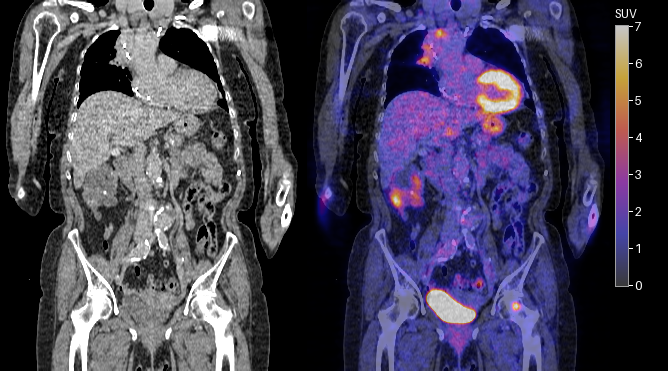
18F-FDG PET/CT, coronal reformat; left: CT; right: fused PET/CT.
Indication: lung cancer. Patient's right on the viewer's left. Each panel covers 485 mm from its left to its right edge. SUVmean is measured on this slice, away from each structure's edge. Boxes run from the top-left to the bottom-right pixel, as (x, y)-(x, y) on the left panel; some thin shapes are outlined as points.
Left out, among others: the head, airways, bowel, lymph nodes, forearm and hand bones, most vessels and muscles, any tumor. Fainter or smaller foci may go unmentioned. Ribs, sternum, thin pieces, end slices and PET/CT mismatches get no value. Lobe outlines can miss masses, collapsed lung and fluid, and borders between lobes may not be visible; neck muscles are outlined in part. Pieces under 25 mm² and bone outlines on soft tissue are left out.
The plane lies in the middle of the trunk.
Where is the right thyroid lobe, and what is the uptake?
At (129, 0)-(143, 14); SUVmean 1.4.
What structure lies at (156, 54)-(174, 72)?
Pulmonary artery, SUVmean 2.3.
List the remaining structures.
Left ribs: (174, 22)-(184, 27) and (193, 30)-(198, 35) and (207, 43)-(210, 51) and (213, 60)-(217, 66) and (219, 77)-(223, 85) and (225, 92)-(229, 100) and (229, 109)-(233, 117) and (233, 129)-(236, 138) and (234, 148)-(238, 158)
Right ribs: (108, 26)-(117, 29) and (91, 36)-(97, 42) and (81, 51)-(85, 57) and (77, 66)-(80, 74) and (76, 82)-(78, 89) and (74, 97)-(78, 104) and (71, 114)-(76, 121) and (68, 133)-(72, 138) and (66, 152)-(70, 160) and (65, 171)-(69, 177)
Stomach: (173, 114)-(198, 136); SUVmean 3.9
Pancreas: (164, 133)-(182, 149); SUVmean 1.9
Liver: (72, 92)-(179, 188); SUVmean 2.1
Right ilium and acetabulum: outline (73, 229) (76, 229) (78, 246) (84, 258) (108, 283) (117, 307) (118, 312) (116, 314) (111, 303) (107, 303) (101, 297) (90, 297) (88, 295) (88, 279) (77, 256) (77, 251) (68, 237) (68, 232); SUVmean 1.0
Right gluteus minimus: (72, 259)-(85, 303); SUVmean 0.7
Right inferior pubic (ischiopubic) ramus: (130, 328)-(136, 340)
Left femur: (190, 296)-(233, 370); SUVmean 0.9 away from the focus
Right lower lobe: (77, 82)-(108, 106); SUVmean 0.2
Myocardium: outline (179, 69) (198, 69) (209, 77) (217, 92) (217, 96) (210, 108) (207, 110) (185, 110) (169, 100) (166, 92) (173, 92) (188, 105) (200, 107) (211, 96) (207, 82) (198, 74) (189, 72) (178, 81) (174, 81) (171, 75); SUVmean 6.6
Left scapula: (218, 11)-(222, 16)
Left upper lobe: outline (171, 28) (175, 30) (190, 30) (204, 43) (214, 62) (223, 95) (218, 89) (218, 84) (205, 72) (178, 61) (170, 55) (166, 55) (159, 48) (162, 37) and (218, 99)-(226, 110); SUVmean 0.6
Inferior vena cava: (129, 146)-(149, 228); SUVmean 1.5
Right gluteus medius: (56, 242)-(75, 308); SUVmean 0.8
Left inferior pubic (ischiopubic) ramus: (165, 328)-(170, 338)
Left clavicle: (190, 0)-(201, 8)
Aorta: (132, 32)-(165, 87) and (146, 152)-(161, 184) and (154, 212)-(172, 229); SUVmean 1.9
Left iliopsoas: outline (179, 234) (183, 236) (192, 260) (196, 262) (201, 259) (212, 260) (224, 244) (221, 258) (200, 276) (191, 278) (180, 256) (176, 239); SUVmean 0.9
Left external iliac vein: (180, 272)-(190, 288)
Portal and splenic vein: (112, 131)-(135, 145) and (164, 142)-(168, 147); SUVmean 1.4
Right ventricle: (160, 96)-(175, 106)
Right common iliac vein: (134, 230)-(144, 241)
Left ventricle: (166, 73)-(210, 106); SUVmean 5.3
Left humerus: (243, 2)-(253, 20) and (283, 174)-(287, 179)
Right atrium: (132, 77)-(162, 104); SUVmean 2.1
Right iliac artery: (122, 238)-(150, 263) and (114, 274)-(118, 278); SUVmean 2.1
Left gluteus medius: (230, 245)-(247, 297); SUVmean 1.0
Right upper lobe: (80, 30)-(118, 72); SUVmean 0.4
Right humerus: (32, 9)-(59, 102) and (18, 189)-(23, 198); SUVmean 0.7
Left thyroid lobe: (144, 0)-(160, 18); SUVmean 1.1
Right iliac vein: (115, 277)-(121, 284)
Right scapula: (43, 0)-(56, 8) and (70, 13)-(77, 21); SUVmean 0.9
Right middle lobe: (80, 67)-(132, 95); SUVmean 0.5
Left common iliac artery: (155, 230)-(168, 250); SUVmean 1.5
Urinary bladder: (122, 296)-(173, 321); peak above SUV 7, the top of the scale
Left ilium and acetabulum: outline (227, 232) (231, 232) (235, 236) (236, 243) (232, 245) (217, 275) (217, 280) (214, 283) (215, 295) (212, 297) (199, 297) (188, 305) (187, 312) (184, 314) (188, 294) (195, 281) (222, 258) (227, 244); SUVmean 1.0
Left gluteus minimus: (218, 264)-(231, 299); SUVmean 0.8
Left iliac artery: (176, 257)-(182, 263)
Right femur: (69, 294)-(111, 370); SUVmean 0.7
Right clavicle: (68, 2)-(92, 12) and (58, 0)-(65, 3); SUVmean 0.6
Right iliopsoas: outline (126, 219) (128, 219) (131, 231) (125, 254) (113, 272) (111, 280) (107, 282) (85, 258) (83, 251) (90, 257) (91, 255) (96, 255) (108, 260) (113, 240) (118, 230) (126, 222); SUVmean 1.0
Focal uptake in the left femur, at (205, 304)-(212, 308): peak above SUV 7, the top of the scale. A focus of increased uptake lies in the chest, right of the midline, next to the aorta, at (127, 28)-(137, 36); peak SUV 6.4 in this picture. There is a focus of increased uptake in the chest, right of the midline (peak SUV 5.3 in this picture), at (112, 56)-(122, 63). Focal uptake in the chest, right of the midline, at (116, 45)-(123, 51): peak SUV 4.3 in this picture.
Further areas of uptake in the abdomen or pelvis: (84, 191)-(93, 207), (107, 178)-(111, 188), (107, 193)-(110, 198) and (170, 281)-(173, 284); brightest of these: peak above SUV 7, the top of the scale.